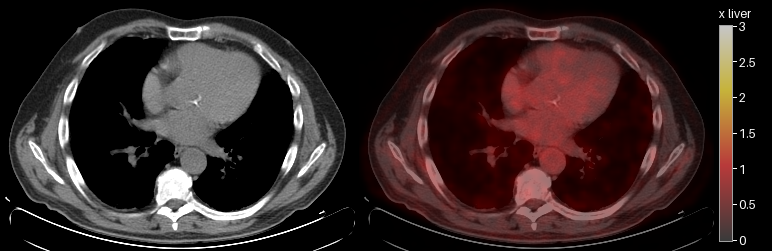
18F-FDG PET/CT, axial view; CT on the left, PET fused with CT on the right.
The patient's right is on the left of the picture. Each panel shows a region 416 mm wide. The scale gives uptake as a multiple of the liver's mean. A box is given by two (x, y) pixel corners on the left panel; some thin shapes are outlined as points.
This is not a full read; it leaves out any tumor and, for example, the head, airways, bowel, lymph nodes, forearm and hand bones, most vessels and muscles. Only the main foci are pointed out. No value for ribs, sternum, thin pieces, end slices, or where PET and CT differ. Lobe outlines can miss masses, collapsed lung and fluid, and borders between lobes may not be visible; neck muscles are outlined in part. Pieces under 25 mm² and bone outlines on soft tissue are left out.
Thoracic level.
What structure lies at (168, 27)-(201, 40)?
Sternum.
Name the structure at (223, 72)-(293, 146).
Left upper lobe, mean uptake 0.3 times the liver's.
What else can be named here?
Right ventricle: (166, 44)-(225, 80); mean uptake 0.6 times the liver's
Right middle lobe: (71, 38)-(166, 135); mean uptake 0.3 times the liver's
Left scapula: (298, 144)-(324, 175)
Right atrium: (141, 66)-(165, 108); mean uptake 0.7 times the liver's
Aorta: (180, 147)-(207, 173) and (168, 80)-(186, 99); mean uptake 0.7 times the liver's
Left ribs: (258, 48)-(279, 69) and (288, 78)-(299, 95) and (294, 108)-(302, 128) and (282, 147)-(296, 174) and outline (190, 193) (198, 204) (222, 213) (244, 211) (267, 198) (249, 215) (216, 219) (195, 209) (189, 201)
Right scapula: outline (30, 141) (39, 148) (46, 165) (62, 182) (54, 178) (43, 163) (35, 156) (29, 144)
Left deep back muscles: (179, 215)-(213, 229); mean uptake 0.3 times the liver's
Left lower lobe: (194, 133)-(286, 210); mean uptake 0.3 times the liver's
Left atrium: (160, 102)-(217, 141); mean uptake 0.7 times the liver's
Right lower lobe: (72, 129)-(173, 208); mean uptake 0.3 times the liver's
Right deep back muscles: (138, 216)-(170, 230); mean uptake 0.3 times the liver's
Left ventricle: (196, 64)-(246, 116); mean uptake 0.7 times the liver's
Vertebrae (parts of three levels): (158, 172)-(189, 202) and (180, 205)-(189, 210) and (161, 207)-(169, 210) and (158, 208)-(191, 220) and (172, 223)-(176, 228)
Myocardium: outline (234, 54) (250, 59) (257, 69) (259, 79) (256, 91) (245, 110) (237, 117) (222, 122) (219, 117) (231, 110) (245, 92) (245, 71) (241, 66) (231, 63) (220, 70) (208, 87) (203, 87) (196, 81) (215, 62); mean uptake 0.6 times the liver's
Right ribs: (82, 47)-(101, 64) and (64, 81)-(76, 102) and (59, 119)-(67, 146) and (67, 159)-(83, 194)